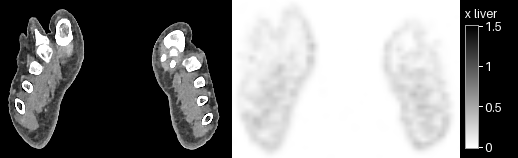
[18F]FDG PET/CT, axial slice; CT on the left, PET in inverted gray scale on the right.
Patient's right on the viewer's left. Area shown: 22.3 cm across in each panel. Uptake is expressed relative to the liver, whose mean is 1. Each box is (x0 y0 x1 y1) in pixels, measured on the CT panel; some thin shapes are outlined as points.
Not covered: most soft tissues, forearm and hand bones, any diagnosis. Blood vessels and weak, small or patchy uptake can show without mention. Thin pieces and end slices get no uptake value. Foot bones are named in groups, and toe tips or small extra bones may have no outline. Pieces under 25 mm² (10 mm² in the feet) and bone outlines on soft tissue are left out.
The slice passes through the ankles or feet.
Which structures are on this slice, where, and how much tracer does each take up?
| Structure | Location | Uptake |
|---|---|---|
| left metatarsal bones | (162 45 184 66) and (183 54 199 70) and (194 76 205 87) and (197 94 207 106) and (202 111 213 124) | mean uptake 0.1 times the liver's |
| right metatarsal bones | (30 44 53 75) and (16 97 24 113) and (22 79 32 92) and (57 42 68 49) | mean uptake 0.1 times the liver's |
| left toe bones | (165 28 185 46) | mean uptake 0.0 times the liver's |
| right toe bones | (56 16 73 41) and (33 25 48 44) | mean uptake 0.1 times the liver's |